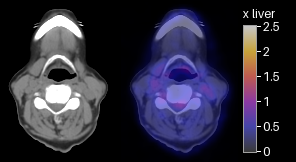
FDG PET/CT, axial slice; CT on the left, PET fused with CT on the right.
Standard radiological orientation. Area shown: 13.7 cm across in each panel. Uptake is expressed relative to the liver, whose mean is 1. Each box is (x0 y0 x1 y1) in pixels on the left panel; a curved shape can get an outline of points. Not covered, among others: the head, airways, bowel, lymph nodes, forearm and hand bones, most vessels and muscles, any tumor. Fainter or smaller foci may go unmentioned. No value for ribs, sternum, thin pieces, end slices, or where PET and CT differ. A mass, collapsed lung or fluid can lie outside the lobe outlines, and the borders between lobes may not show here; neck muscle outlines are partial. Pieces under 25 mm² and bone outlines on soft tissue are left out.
Level of the middle cervical spine.
Cervical vertebrae (parts of two levels): (47 85 69 101) and (35 97 48 108) and (61 98 77 111) and (69 103 78 108) and (36 105 44 108).